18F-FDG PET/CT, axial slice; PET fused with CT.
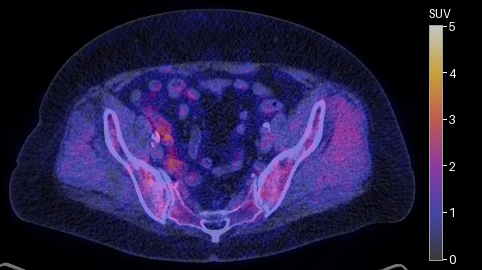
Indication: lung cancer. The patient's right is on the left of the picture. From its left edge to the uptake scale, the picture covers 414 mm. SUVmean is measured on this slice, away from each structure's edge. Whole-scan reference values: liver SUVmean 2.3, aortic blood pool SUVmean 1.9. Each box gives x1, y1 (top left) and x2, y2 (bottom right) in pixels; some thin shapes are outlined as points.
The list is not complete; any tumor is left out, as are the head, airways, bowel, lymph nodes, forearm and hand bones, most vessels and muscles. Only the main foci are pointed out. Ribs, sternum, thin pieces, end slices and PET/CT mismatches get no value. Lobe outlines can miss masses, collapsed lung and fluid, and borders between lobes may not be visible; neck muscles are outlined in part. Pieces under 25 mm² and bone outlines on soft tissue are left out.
The slice passes through the pelvis.
[{"structure": "left external iliac artery", "location": "x1=260 y1=122 x2=268 y2=133"}, {"structure": "right iliac artery", "location": "x1=152 y1=131 x2=159 y2=141"}, {"structure": "left external iliac vein", "location": "x1=260 y1=134 x2=271 y2=152"}, {"structure": "right iliac vein", "location": "x1=151 y1=143 x2=162 y2=159"}, {"structure": "right deep back muscles", "location": "x1=186 y1=228 x2=202 y2=235"}, {"structure": "left gluteus maximus", "location": "outline 345,188 353,188 356,193 338,206 299,216 279,226 268,226 272,217 302,200", "uptake": "SUVmean 0.8"}, {"structure": "right gluteus maximus", "location": "outline 72,191 102,197 142,219 161,223 168,232 143,229 121,216 92,209 75,199", "uptake": "SUVmean 0.7"}, {"structure": "left gluteus medius", "location": "x1=289 y1=106 x2=367 y2=198", "uptake": "SUVmean 1.5"}, {"structure": "right gluteus medius", "location": "x1=57 y1=116 x2=138 y2=206", "uptake": "SUVmean 1.1"}, {"structure": "left gluteus minimus", "location": "outline 336,102 345,106 344,115 324,149 309,158 322,138 326,108", "uptake": "SUVmean 1.4"}, {"structure": "right gluteus minimus", "location": "outline 89,110 98,114 102,138 121,167 111,164 94,149 86,129 86,113", "uptake": "SUVmean 1.0"}, {"structure": "left iliopsoas", "location": "x1=269 y1=86 x2=322 y2=150", "uptake": "SUVmean 1.1"}, {"structure": "right iliopsoas", "location": "x1=102 y1=94 x2=151 y2=158", "uptake": "SUVmean 0.9"}, {"structure": "left ilium", "location": "outline 320,100 324,100 321,138 312,152 296,166 276,209 265,216 257,198 260,174 274,157 299,141 314,105", "uptake": "SUVmean 1.7"}, {"structure": "right ilium", "location": "outline 105,110 113,111 118,117 119,130 128,150 161,174 170,196 164,222 146,212 129,171 106,144", "uptake": "SUVmean 1.6"}, {"structure": "sacrum", "location": "outline 165,174 176,183 184,206 192,214 235,210 248,198 256,180 256,198 261,212 251,221 234,224 219,234 218,241 212,241 211,234 199,227 177,224 168,218 171,193", "uptake": "SUVmean 1.4"}]